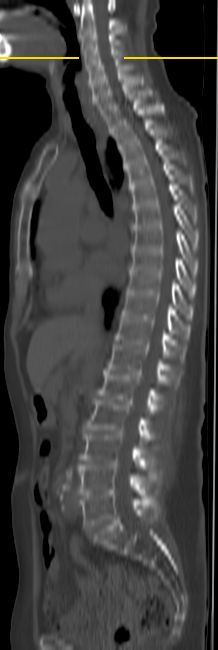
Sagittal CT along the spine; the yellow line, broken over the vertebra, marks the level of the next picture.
The slice is at C4.
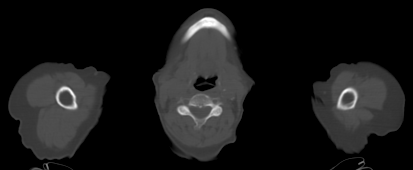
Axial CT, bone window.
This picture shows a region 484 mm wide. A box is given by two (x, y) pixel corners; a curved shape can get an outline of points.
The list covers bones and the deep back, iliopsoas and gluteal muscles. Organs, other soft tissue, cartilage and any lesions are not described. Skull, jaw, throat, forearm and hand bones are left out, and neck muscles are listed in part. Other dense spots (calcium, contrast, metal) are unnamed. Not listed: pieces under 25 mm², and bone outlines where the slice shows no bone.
Structures:
- C4 vertebra: outline (200, 93) (211, 98) (218, 97) (218, 101) (222, 103) (219, 105) (221, 112) (210, 116) (199, 128) (195, 128) (194, 119) (178, 111) (187, 109) (194, 117) (202, 119) (209, 114) (211, 107) (187, 107) (181, 101) (176, 102) (181, 97) (190, 98)
- Part of C5: (177, 106)-(187, 110)
- Left humerus: (337, 87)-(358, 110)
- Right humerus: (55, 86)-(77, 110)